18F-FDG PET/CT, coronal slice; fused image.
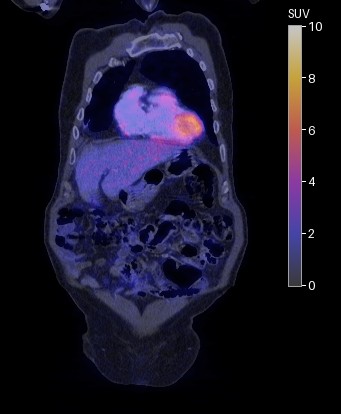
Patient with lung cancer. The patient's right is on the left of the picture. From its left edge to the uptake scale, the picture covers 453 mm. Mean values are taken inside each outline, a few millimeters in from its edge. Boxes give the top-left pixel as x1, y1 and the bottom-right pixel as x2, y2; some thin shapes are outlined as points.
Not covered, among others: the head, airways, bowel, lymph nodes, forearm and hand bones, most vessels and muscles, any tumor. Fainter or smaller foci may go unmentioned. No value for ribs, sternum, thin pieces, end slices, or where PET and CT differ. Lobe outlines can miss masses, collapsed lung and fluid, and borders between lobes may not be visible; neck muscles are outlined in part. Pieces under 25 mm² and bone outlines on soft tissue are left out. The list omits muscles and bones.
The plane lies in the front part of the trunk.
Liver, x1=75 y1=139 x2=184 y2=201, SUVmean 2.3. Right middle lobe, x1=84 y1=87 x2=121 y2=130, SUVmean 0.5. The left upper lobe is at outline 165,50 184,52 197,63 202,72 207,84 211,126 216,143 210,140 203,119 195,109 186,105 177,95 176,88 161,84 142,73 144,57 153,52, SUVmean 0.5. The right upper lobe is at x1=95 y1=61 x2=133 y2=88, SUVmean 0.5. The stomach is at outline 187,149 193,153 193,159 196,162 195,167 190,172 176,178 165,174 158,191 143,205 141,210 124,208 121,203 120,190 138,184 142,179 142,175 151,168 158,168 163,173 166,162 171,160 178,152, SUVmean 0.9. Myocardium, x1=175 y1=110 x2=204 y2=137, SUVmean 5.2. Right atrium x1=116 y1=91 x2=140 y2=133: SUVmean 2.3. Left ventricle at x1=189 y1=119 x2=197 y2=129. Right ventricle, x1=139 y1=89 x2=192 y2=142, SUVmean 2.7. Portal and splenic vein: x1=112 y1=169 x2=116 y2=171.